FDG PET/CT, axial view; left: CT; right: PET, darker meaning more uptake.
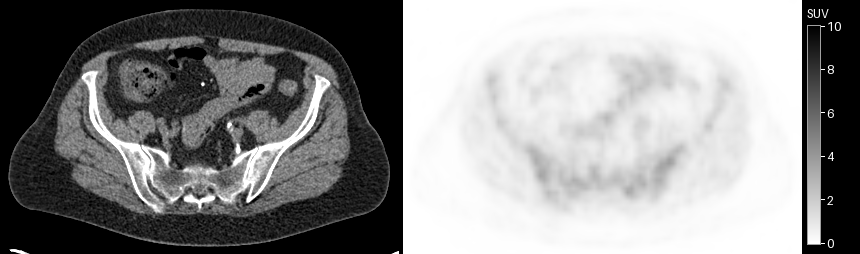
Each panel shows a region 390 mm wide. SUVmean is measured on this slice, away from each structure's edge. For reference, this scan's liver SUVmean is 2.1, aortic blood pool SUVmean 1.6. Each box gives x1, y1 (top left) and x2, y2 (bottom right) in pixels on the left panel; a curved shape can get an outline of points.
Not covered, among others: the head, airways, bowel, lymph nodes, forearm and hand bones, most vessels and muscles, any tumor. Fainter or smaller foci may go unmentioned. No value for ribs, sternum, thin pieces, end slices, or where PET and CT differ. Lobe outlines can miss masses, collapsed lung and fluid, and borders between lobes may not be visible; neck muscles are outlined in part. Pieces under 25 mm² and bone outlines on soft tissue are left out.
Pelvic level.
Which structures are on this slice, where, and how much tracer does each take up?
The left iliac artery is at x1=239 y1=118 x2=244 y2=123. The right iliac artery is at x1=156 y1=118 x2=164 y2=125. The left iliac vein is at x1=233 y1=127 x2=244 y2=137. Right iliac vein at x1=159 y1=124 x2=169 y2=135. The left deep back muscles are at x1=208 y1=203 x2=229 y2=214. The right deep back muscles are at x1=171 y1=203 x2=193 y2=214. Left gluteus maximus, outline 324,167 336,167 338,177 323,191 288,200 266,211 248,212 248,207 270,190, SUVmean 0.7. Right gluteus maximus outline 74,164 92,167 121,184 138,198 144,208 136,211 80,185 71,175: SUVmean 0.8. The left gluteus medius is at outline 330,99 338,99 344,110 346,149 343,154 271,182 279,162 321,128, SUVmean 0.9. Right gluteus medius, outline 65,102 72,102 84,134 126,167 127,180 90,161 67,157 57,149 57,113, SUVmean 0.8. Right gluteus minimus at outline 80,89 86,92 87,112 93,126 109,146 103,145 83,126 79,106. Left iliopsoas, x1=244 y1=87 x2=313 y2=141, SUVmean 0.8. Right iliopsoas, x1=97 y1=96 x2=155 y2=141, SUVmean 0.9. Left ilium outline 316,75 327,79 329,85 321,93 315,120 279,155 266,185 247,202 250,191 248,170 254,149 287,138 301,125 313,106: SUVmean 2.6. Right ilium, outline 90,70 98,72 95,76 96,105 102,123 117,138 144,147 144,154 149,158 147,186 161,203 159,211 154,211 140,198 125,159 91,121 90,92 82,78 83,73, SUVmean 2.5. Sacrum x1=145 y1=147 x2=252 y2=203 and x1=184 y1=193 x2=213 y2=208: SUVmean 2.3.